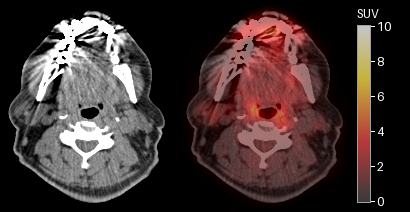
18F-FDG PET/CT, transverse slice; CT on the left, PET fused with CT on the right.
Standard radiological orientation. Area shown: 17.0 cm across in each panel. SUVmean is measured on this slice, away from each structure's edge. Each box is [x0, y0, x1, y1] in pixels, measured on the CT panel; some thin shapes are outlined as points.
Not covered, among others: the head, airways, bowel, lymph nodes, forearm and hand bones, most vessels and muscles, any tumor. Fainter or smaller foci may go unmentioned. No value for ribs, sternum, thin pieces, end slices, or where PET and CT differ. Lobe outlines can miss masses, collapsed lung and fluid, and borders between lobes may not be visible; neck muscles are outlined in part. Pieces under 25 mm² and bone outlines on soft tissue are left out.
Level of the middle cervical spine.
[{"structure": "cervical vertebrae (parts of two levels)", "location": "[82, 121, 95, 126] and outline 77,123 86,133 95,132 97,127 107,127 101,132 103,136 111,133 108,136 111,145 89,155 85,160 87,168 82,166 83,156 60,139 60,133 65,130 74,131 69,124 75,126"}]
Focal uptake at the level of the middle of the neck, near the midline, in front of the spine, at [66, 95, 86, 119]: peak SUV 5.1 in this picture. An area of increased uptake lies at the level of the middle of the neck, over 4 cm in front of the spine, near the midline, covering [58, 20, 125, 68]; peak SUV 4.7 in this picture. An area of increased uptake lies at the level of the middle of the neck, left of the midline, in front of the spine, covering [92, 69, 118, 128]; peak SUV 4.6 in this picture.